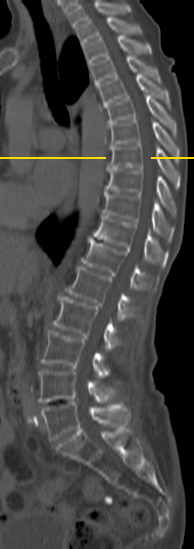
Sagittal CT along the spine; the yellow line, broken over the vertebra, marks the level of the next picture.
The line runs through the body of T8.
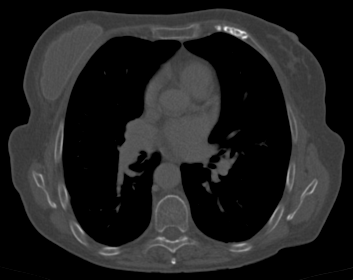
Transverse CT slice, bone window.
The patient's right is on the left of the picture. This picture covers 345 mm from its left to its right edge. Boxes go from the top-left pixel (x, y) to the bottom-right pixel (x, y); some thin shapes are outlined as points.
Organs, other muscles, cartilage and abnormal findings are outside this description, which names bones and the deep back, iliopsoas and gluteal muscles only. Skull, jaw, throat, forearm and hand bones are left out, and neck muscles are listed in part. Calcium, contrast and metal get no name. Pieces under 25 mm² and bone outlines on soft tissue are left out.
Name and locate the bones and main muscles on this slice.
T8 vertebra at (155, 195) to (187, 231) and (141, 235) to (200, 253). Left 4th rib: (246, 37) to (267, 57). Left 5th rib at (288, 106) to (296, 142). Left 6th rib at (286, 163) to (294, 191). Left 7th rib at (266, 206) to (282, 233). Left 8th rib: (229, 243) to (250, 251). Right 5th rib: (55, 123) to (62, 162). Right 6th rib at (58, 184) to (68, 210). Right 7th rib at (71, 223) to (86, 245). Right 8th rib: (100, 248) to (120, 254). Sternum at (155, 25) to (195, 38). Left scapula at (287, 179) to (317, 219). Right scapula at (32, 172) to (56, 207). Left deep back muscles at (178, 248) to (211, 260). Right deep back muscles: (134, 248) to (168, 262).